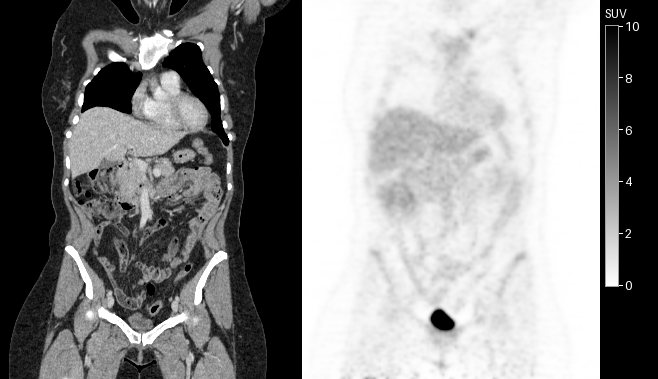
18F-FDG PET/CT, coronal view; CT on the left, PET in inverted gray scale on the right.
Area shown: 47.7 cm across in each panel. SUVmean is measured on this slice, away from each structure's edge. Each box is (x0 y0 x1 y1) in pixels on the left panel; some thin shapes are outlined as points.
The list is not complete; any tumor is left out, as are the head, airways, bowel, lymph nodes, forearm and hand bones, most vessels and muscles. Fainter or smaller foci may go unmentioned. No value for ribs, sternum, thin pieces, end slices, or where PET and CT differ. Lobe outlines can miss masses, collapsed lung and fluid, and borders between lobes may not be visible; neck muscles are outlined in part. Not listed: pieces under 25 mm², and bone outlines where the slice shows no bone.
The plane lies in the front part of the trunk.
Structures:
Urinary bladder: (128 313 152 330); peak above SUV 10, the top of the scale
Gallbladder: (98 159 113 167)
Liver: (68 114 183 178); SUVmean 2.8
Left lower lobe: (222 137 227 144)
Right middle lobe: (82 76 136 112); SUVmean 0.4
Left upper lobe: outline 186,42 195,44 198,47 200,58 216,84 219,96 219,120 221,121 222,131 226,134 224,137 213,131 211,126 213,125 213,117 206,104 194,94 177,71 163,64 163,61 176,46; SUVmean 0.4
Right upper lobe: (96 62 140 85); SUVmean 0.4
Pancreas: (117 162 144 188) and (155 158 174 176); SUVmean 2.2
Stomach: (173 149 194 163); SUVmean 2.4
Myocardium: (167 91 207 131); SUVmean 1.6
Right atrium: (131 86 144 111); SUVmean 1.2
Left ventricle: (178 98 203 126); SUVmean 2.0
Right ventricle: (142 77 180 129); SUVmean 1.6
Aorta: (140 186 149 215); SUVmean 2.0
Left external iliac or femoral artery: (175 296 179 299)
Right common iliac artery: (140 216 146 227)
Right external iliac artery: (107 290 111 296)
Left external iliac or femoral vein: (171 300 177 311)
Right external iliac or femoral vein: (107 296 113 307)
Portal and splenic vein: (133 158 146 169) and (153 168 160 176) and (126 145 132 148)
Pulmonary artery: (161 72 177 80)
Left gluteus medius: (213 263 229 311); SUVmean 0.8
Right gluteus medius: (54 264 69 302); SUVmean 0.7
Left gluteus minimus: (204 270 218 314); SUVmean 0.7
Right gluteus minimus: (70 257 81 295); SUVmean 0.7
Left iliopsoas: outline 206,261 208,261 207,267 194,287 191,310 187,314 180,307 181,289 and (187 321 209 347); SUVmean 0.8
Right iliopsoas: (84 265 104 304) and (75 322 90 341); SUVmean 0.8
Left acetabulum and pubic bone: outline 180,313 184,313 183,320 172,326 165,327 149,344 143,344 143,333; SUVmean 1.9
Left ilium: outline 219,250 226,252 226,258 222,258 210,268 200,290 200,301 195,304 194,295 197,283 206,271 211,258; SUVmean 2.3
Right acetabulum and pubic bone: outline 100,307 119,317 134,332 137,332 140,335 139,342 129,341 128,336 116,323 100,316 98,314; SUVmean 1.8
Right ilium: outline 67,245 76,250 89,278 91,283 90,299 85,293 86,285 79,267 74,258 65,249; SUVmean 1.8
Left clavicle: (164 31 171 36)
Left femur: (194 318 196 321)
Right femur: (85 310 92 318)
Sternum: (139 34 168 68)
Right ribs: (109 52 122 60) and (94 68 99 73) and (84 79 89 85) and (79 93 83 105) and (73 116 77 122) and (67 132 70 136) and (65 157 69 167) and (65 179 67 184)
Left ribs: (197 42 202 49) and (208 66 212 73) and (214 79 218 84) and (220 95 222 108) and (222 121 226 127) and (227 134 231 139) and (227 164 229 173) and (227 183 230 189)